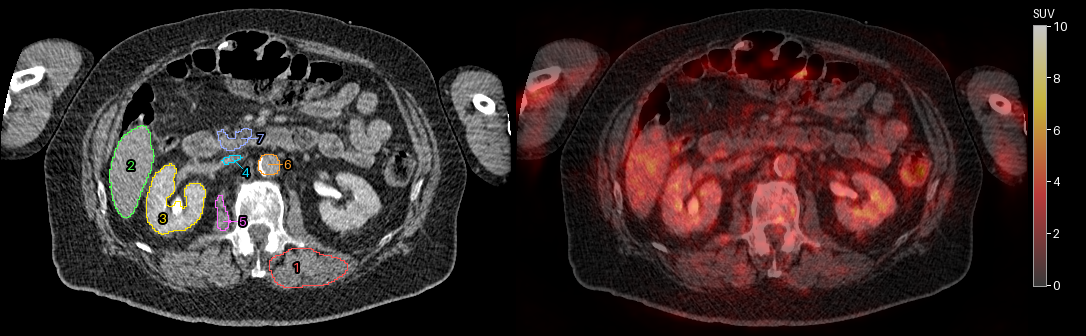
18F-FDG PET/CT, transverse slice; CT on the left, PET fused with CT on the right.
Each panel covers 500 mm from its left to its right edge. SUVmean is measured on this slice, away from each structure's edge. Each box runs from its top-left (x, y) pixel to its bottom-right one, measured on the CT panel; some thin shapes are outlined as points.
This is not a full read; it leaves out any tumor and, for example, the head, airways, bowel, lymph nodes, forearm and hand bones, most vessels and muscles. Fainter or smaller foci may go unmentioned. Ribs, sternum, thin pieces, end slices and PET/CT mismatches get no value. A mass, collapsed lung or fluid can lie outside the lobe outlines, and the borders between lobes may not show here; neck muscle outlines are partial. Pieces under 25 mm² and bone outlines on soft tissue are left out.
The slice passes through the abdomen.
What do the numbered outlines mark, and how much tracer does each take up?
1: left deep back muscles, SUVmean about 1.0
2: liver, SUVmean about 2.8 away from the foci
3: right kidney, SUVmean about 3.3
4: inferior vena cava
5: right psoas, SUVmean about 1.6
6: aorta, SUVmean about 2.9
7: pancreas
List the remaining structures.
Left kidney: (318, 172) to (380, 230); SUVmean about 3.5
Right deep back muscles: (166, 246) to (247, 285); SUVmean about 1.4
Left psoas: (288, 192) to (302, 231); SUVmean about 1.3
Vertebrae (parts of two levels): (220, 181) to (302, 253) and (243, 242) to (251, 254) and (266, 243) to (273, 251) and (252, 262) to (263, 276); SUVmean about 2.8
Right ribs: (98, 180) to (105, 211) and (137, 243) to (150, 251)
Left ribs: (412, 180) to (422, 197) and (380, 232) to (391, 244)
Increased uptake in or close to the left kidney lies at (336, 189) to (373, 219); peak SUV 5.4 in this picture. Increased uptake in or close to the right kidney lies at (155, 181) to (164, 191), (158, 199) to (166, 211) and (173, 200) to (183, 213); highest among them: peak SUV 5.2 in this picture.
A focus of increased uptake lies over the liver, at (120, 154) to (142, 175); peak SUV 5.2 in this picture. A focus of increased uptake lies in the liver, at (113, 154) to (116, 169); peak SUV 4.4 in this picture. There is a focus of increased uptake over the liver (peak SUV 4.4 in this picture), at (114, 179) to (120, 183). Focal uptake in or next to an elbow, forearm or hand, at (16, 89) to (24, 97): peak SUV 4.2 in this picture.
There is also increased uptake at (386, 164) to (409, 182) and (279, 71) to (290, 77) (brightest of these: peak SUV 5.6 in this picture), outside the named organs. Uptake is also increased at (155, 145) to (161, 153) (peak SUV 4.6 in this picture).